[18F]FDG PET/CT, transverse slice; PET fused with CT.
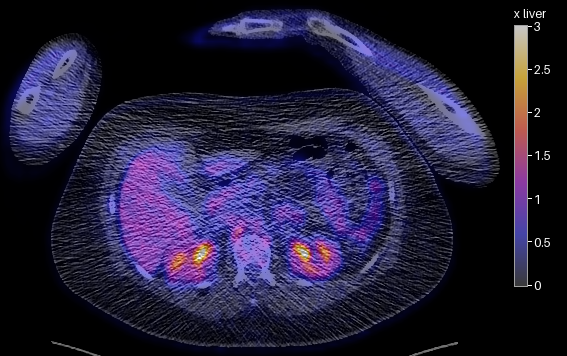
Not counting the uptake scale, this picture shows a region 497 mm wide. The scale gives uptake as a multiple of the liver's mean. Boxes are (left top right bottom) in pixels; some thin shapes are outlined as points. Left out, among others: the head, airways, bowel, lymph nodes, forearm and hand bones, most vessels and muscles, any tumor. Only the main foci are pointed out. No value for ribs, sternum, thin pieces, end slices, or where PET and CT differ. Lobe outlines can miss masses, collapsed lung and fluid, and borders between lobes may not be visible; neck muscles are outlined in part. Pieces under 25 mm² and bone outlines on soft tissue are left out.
Abdomen.
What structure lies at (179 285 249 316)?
Right deep back muscles, mean uptake 0.2 times the liver's.
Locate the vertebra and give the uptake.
At (233 235 275 285); mean uptake 0.8 times the liver's.
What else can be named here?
Pancreas: (223 179 270 206); mean uptake 0.7 times the liver's
Inferior vena cava: (213 211 237 225); mean uptake 0.8 times the liver's
Liver: (120 136 262 270); here 0.9 times the whole liver's mean
Right kidney: (165 236 220 279); mean uptake 1.4 times the liver's
Gallbladder: (180 185 205 203); mean uptake 0.4 times the liver's
Aorta: (248 213 265 229); mean uptake 0.8 times the liver's
Stomach: (238 161 282 181); mean uptake 0.4 times the liver's
Left deep back muscles: (260 280 326 313); mean uptake 0.2 times the liver's
Right ribs: (110 197 113 211) and (136 265 152 279) and (196 282 210 287)
Left ribs: (390 183 393 199) and (362 254 376 271) and (297 280 312 285)
Left kidney: (284 233 342 275); mean uptake 1.3 times the liver's
Increased uptake in or close to the left kidney lies at (296 245 309 260) and (322 249 326 257); highest among them: peak above 3 times the liver's mean, the top of the scale. On PET there is increased uptake at (175 257 180 264) and (194 245 208 262), in or next to the right kidney (brightest of these: peak above 3 times the liver's mean, the top of the scale).